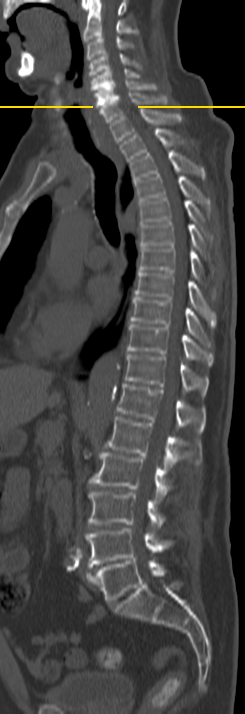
Sagittal CT along the spine; the yellow line, broken over the vertebra, marks the level of the next picture.
Level: C7.
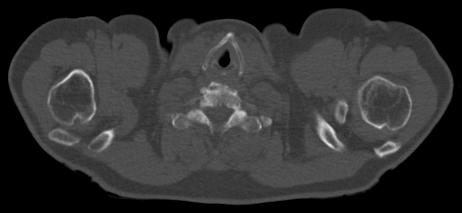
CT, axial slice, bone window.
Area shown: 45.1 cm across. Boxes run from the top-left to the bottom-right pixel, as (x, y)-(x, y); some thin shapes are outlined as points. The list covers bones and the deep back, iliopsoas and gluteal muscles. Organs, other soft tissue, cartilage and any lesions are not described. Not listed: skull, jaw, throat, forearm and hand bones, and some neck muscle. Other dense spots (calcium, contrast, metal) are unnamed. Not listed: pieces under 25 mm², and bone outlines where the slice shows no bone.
| Structure | Location |
|---|---|
| C7 vertebra | outline (210, 83) (239, 91) (239, 108) (246, 113) (242, 121) (222, 133) (223, 123) (234, 112) (232, 107) (200, 107) (199, 100) (185, 104) (201, 97) (200, 89) and (190, 109)-(213, 132) and (247, 103)-(255, 108) |
| part of T1 | (242, 116)-(261, 132) and (173, 113)-(190, 128) |
| left 1st rib | (260, 116)-(270, 124) |
| left clavicle | (315, 114)-(344, 151) |
| right clavicle | (89, 129)-(116, 151) |
| left humerus | (357, 75)-(411, 130) |
| right humerus | (47, 69)-(95, 127) |
| left scapula | (375, 140)-(399, 157) and (335, 101)-(347, 123) |
| right scapula | (49, 126)-(78, 145) |
| left deep back muscles (part) | (223, 131)-(256, 164) |
| right deep back muscles (part) | (177, 128)-(207, 162) |